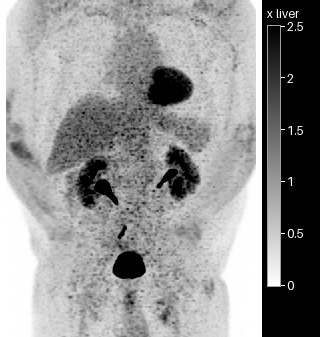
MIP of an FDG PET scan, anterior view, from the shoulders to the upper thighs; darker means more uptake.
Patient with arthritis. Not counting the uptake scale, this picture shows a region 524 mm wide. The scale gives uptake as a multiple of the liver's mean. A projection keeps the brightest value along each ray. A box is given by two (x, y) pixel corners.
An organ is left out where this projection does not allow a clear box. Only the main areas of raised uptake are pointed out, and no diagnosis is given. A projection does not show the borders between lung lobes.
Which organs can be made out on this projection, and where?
Heart, (112, 61)-(193, 114), peak over 2.5 x liver, where the scale ends. The liver is at (43, 93)-(165, 177), projected value about 1.5 x the liver's mean. Spleen (158, 111)-(213, 157): projected value about 1.1 x the liver's mean. The left kidney is at (160, 143)-(200, 202), peak over 2.5 x liver, where the scale ends. The right kidney is at (73, 151)-(112, 210), peak over 2.5 x liver, where the scale ends. Urinary bladder (111, 247)-(146, 281): peak over 2.5 x liver, where the scale ends.
Further areas of uptake project over the abdomen or pelvis at (117, 224)-(127, 239); peak over 2.5 x liver, where the scale ends.